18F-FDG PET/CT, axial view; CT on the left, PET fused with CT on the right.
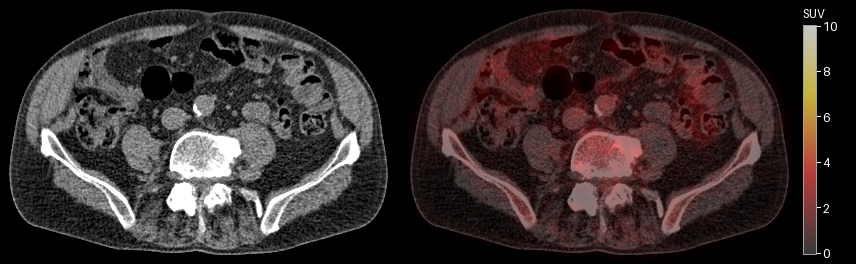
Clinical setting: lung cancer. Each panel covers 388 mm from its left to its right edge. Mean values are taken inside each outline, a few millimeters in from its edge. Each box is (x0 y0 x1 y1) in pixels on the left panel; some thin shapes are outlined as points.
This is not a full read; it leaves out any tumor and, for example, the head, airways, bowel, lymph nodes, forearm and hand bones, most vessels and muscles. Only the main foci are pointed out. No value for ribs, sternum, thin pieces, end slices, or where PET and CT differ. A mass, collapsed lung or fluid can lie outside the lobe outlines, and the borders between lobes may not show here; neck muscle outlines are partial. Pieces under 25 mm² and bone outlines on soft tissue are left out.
Level of the iliac crests.
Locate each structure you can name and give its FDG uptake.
Anatomy and uptake:
- Aorta: (194 95 214 114); SUVmean 1.8
- Inferior vena cava: (161 107 185 128); SUVmean 1.4
- Left deep back muscles: (208 211 256 246); SUVmean 0.8
- Right deep back muscles: (137 203 193 245); SUVmean 0.6
- Left gluteus medius: outline 342,166 350,169 350,182 336,199 291,222 281,220 295,198 322,183; SUVmean 0.5
- Right gluteus medius: outline 51,163 96,187 107,198 113,214 104,216 57,185 51,173; SUVmean 0.5
- Left psoas: (238 123 273 171); SUVmean 0.7
- Right psoas: (123 126 159 171); SUVmean 0.8
- Left ilium: outline 354,130 359,147 357,159 338,166 322,182 288,202 280,212 276,230 263,233 261,220 269,201 321,174 334,159 343,138; SUVmean 1.2
- Right ilium: outline 43,127 53,132 63,151 81,170 110,184 125,197 134,215 133,225 124,228 99,188 81,179 56,157 41,151; SUVmean 1.2
- Vertebrae (parts of two levels): (169 132 226 176) and (168 183 191 208) and (214 184 231 203) and (240 189 257 202) and (174 192 194 214) and (205 192 222 206); SUVmean 1.8